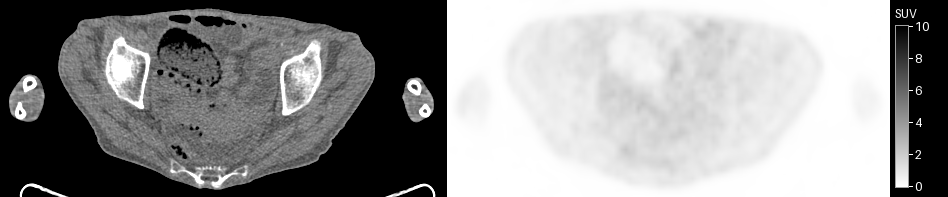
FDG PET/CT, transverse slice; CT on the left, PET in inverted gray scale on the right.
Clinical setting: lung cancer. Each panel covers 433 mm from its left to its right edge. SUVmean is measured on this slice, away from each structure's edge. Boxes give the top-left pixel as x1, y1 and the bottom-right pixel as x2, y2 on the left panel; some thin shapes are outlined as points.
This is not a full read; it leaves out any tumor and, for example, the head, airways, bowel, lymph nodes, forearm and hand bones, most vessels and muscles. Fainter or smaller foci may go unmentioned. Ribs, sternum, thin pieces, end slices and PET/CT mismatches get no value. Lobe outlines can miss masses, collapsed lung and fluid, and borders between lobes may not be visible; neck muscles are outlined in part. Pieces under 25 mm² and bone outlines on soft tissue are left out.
Pelvis.
The left external iliac or femoral artery is at x1=282 y1=36 x2=293 y2=48. The right external iliac or femoral artery is at x1=137 y1=30 x2=146 y2=38. Left external iliac or femoral vein: x1=276 y1=46 x2=284 y2=58. The right external iliac or femoral vein is at x1=148 y1=39 x2=155 y2=51. The left gluteus maximus is at outline 336,115 341,115 340,122 312,148 292,159 265,165 265,156 292,140 297,133, mean SUV 0.7. Right gluteus maximus outline 85,104 103,110 128,132 155,147 166,158 167,166 156,165 146,157 114,145: mean SUV 0.7. Left gluteus medius outline 353,53 363,55 367,64 360,91 341,114 304,125 304,119 347,82: mean SUV 0.7. Right gluteus medius, x1=62 y1=38 x2=106 y2=106 and x1=111 y1=109 x2=123 y2=118, mean SUV 0.6. The left gluteus minimus is at outline 334,50 346,53 343,75 329,94 307,111 305,109 330,68, mean SUV 0.8. The right gluteus minimus is at x1=84 y1=38 x2=113 y2=95, mean SUV 0.9. Left iliopsoas muscle, x1=288 y1=29 x2=332 y2=54, mean SUV 0.9. Right iliopsoas muscle, outline 111,19 143,36 146,39 146,48 136,48 128,43 123,35 108,29 105,24, mean SUV 1.1. The left iliac bone and acetabulum are at x1=281 y1=41 x2=321 y2=114, mean SUV 1.1. Right iliac bone and acetabulum, x1=105 y1=36 x2=149 y2=108, mean SUV 1.0. Sacrum outline 171,161 190,172 196,167 220,167 230,173 246,166 246,174 239,172 228,175 220,185 214,185 213,178 205,175 203,182 199,183 189,172 171,171: mean SUV 0.9.